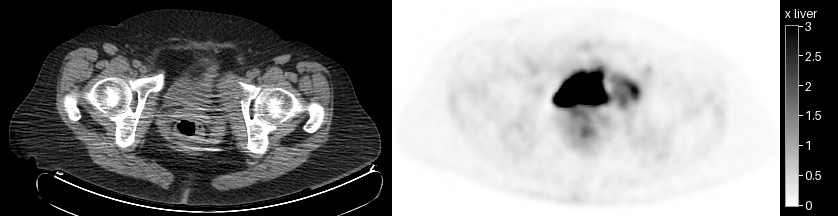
18F-FDG PET/CT, axial view; left: CT; right: PET, darker meaning more uptake.
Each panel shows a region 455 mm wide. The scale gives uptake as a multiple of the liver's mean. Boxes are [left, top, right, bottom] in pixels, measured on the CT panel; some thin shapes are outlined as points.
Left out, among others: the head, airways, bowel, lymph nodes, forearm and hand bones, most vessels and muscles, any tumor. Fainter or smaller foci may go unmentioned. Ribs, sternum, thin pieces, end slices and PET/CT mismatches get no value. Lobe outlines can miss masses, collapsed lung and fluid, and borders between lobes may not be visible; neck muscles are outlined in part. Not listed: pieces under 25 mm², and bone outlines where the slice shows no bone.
The slice passes through the pelvis.
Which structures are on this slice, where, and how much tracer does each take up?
| Structure | Location | Uptake |
|---|---|---|
| urinary bladder | [164, 72, 215, 105] | peak above 3 times the liver's mean, the top of the scale |
| left femoral artery | [253, 69, 259, 75] | - |
| right femoral artery | [133, 60, 139, 67] | - |
| left femoral vein | [246, 71, 254, 79] | - |
| right femoral vein | [139, 65, 147, 73] | - |
| left gluteus maximus | outline 320,133 324,135 324,141 297,166 272,178 245,186 225,190 215,186 217,178 242,171 277,151 | mean uptake 0.2 times the liver's |
| right gluteus maximus | outline 71,124 81,125 105,139 120,152 164,170 169,174 170,181 166,185 159,185 102,166 87,152 72,131 | mean uptake 0.2 times the liver's |
| right gluteus medius | [59, 66, 75, 96] | mean uptake 0.3 times the liver's |
| left iliopsoas | [262, 66, 284, 85] | mean uptake 0.2 times the liver's |
| right iliopsoas | [110, 56, 132, 74] | mean uptake 0.3 times the liver's |
| left acetabulum, superior pubic ramus and ischium | [236, 82, 274, 154] | mean uptake 0.5 times the liver's outside the focus |
| right acetabulum, superior pubic ramus and ischium | outline 158,75 163,76 163,84 146,98 136,123 133,141 127,146 120,146 116,141 116,123 111,118 129,109 136,109 138,94 131,87 130,81 | mean uptake 0.5 times the liver's |
| left femur | [254, 87, 323, 131] | mean uptake 0.2 times the liver's |
| right femur | [86, 77, 131, 116] and [65, 96, 79, 119] | mean uptake 0.3 times the liver's |
There is a focus of increased uptake over the left hip bone (peak above 3 times the liver's mean, the top of the scale), at [233, 82, 245, 97].